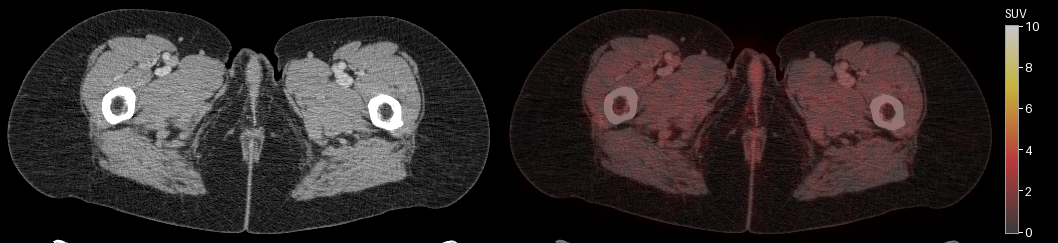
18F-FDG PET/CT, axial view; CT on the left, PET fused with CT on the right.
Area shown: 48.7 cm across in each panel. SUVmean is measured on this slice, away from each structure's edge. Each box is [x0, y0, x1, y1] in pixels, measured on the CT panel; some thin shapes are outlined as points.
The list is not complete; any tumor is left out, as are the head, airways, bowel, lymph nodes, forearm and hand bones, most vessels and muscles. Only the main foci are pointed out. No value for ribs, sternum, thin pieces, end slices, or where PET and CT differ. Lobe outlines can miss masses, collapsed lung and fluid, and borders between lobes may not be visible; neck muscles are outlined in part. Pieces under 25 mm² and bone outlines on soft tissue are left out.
Upper thighs.
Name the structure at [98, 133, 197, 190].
Right gluteus maximus, SUVmean 0.8.
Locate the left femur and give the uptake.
At [368, 94, 401, 130]; SUVmean 1.0.
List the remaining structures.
Left gluteus maximus: [301, 139, 407, 195]; SUVmean 0.8
Right femur: [102, 87, 135, 124]; SUVmean 1.0